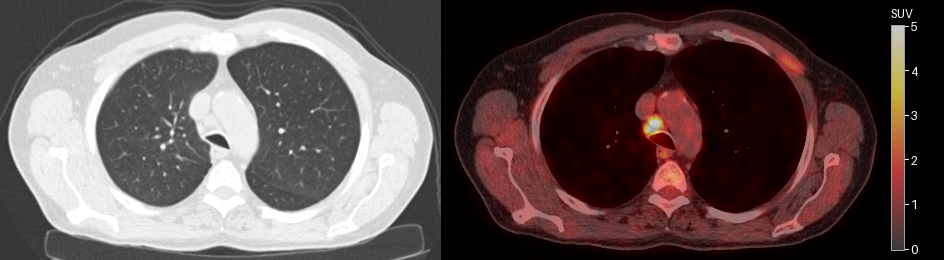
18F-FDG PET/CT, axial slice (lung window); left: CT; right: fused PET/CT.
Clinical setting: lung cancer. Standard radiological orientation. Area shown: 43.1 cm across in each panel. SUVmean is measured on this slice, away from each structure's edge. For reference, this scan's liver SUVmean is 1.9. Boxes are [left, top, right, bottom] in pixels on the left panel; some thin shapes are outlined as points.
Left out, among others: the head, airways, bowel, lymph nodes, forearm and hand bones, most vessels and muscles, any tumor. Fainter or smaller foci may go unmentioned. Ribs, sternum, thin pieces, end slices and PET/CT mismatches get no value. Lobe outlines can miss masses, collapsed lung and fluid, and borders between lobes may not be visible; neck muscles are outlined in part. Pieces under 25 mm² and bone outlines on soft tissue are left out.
Chest.
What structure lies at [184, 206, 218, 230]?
Right deep back muscles, SUVmean 0.8.
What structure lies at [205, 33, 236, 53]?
Sternum.
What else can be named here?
Left scapula: outline 385,153 391,154 394,160 381,169 383,175 377,188 353,214 352,221 356,227 329,236 329,229 346,220 353,212 352,209 375,188 379,179 379,159; SUVmean 1.3
Right ribs: outline 110,77 112,77 109,85 102,95 95,114 93,142 90,148 88,112 103,83 and outline 113,189 120,194 126,195 128,199 138,203 142,208 158,213 140,213 139,211 131,210 116,198
Vertebra: [208, 162, 241, 190] and [204, 195, 244, 216]; SUVmean 2.0
Left deep back muscles: [228, 208, 263, 231]; SUVmean 0.8
Right upper lobe: [96, 48, 218, 207]; SUVmean 0.3, well below the liver
Right scapula: outline 51,147 66,150 67,178 88,207 115,218 117,230 99,217 87,216 78,222 68,217 68,213 78,207 79,201 64,177 62,161 49,152; SUVmean 1.1
Left ribs: [275, 31, 323, 54] and outline 365,125 367,147 363,164 344,191 353,174 354,160 361,145 and [260, 208, 313, 221]
Left upper lobe: [227, 42, 360, 199]; SUVmean 0.3, well below the liver
Aorta: [213, 91, 256, 156]; SUVmean 1.3, below the liver
Left lower lobe: [245, 171, 320, 210]; SUVmean 0.4, well below the liver
A focus of increased uptake lies in the chest, right of the midline, next to the right upper lobe and the aorta, at [199, 116, 217, 134]; peak above SUV 5, the top of the scale.